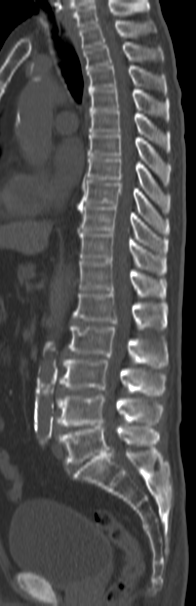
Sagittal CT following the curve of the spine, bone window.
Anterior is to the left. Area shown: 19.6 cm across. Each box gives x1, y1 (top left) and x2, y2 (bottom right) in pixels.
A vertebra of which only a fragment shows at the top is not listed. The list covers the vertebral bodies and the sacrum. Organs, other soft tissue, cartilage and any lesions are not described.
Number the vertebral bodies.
The vertebral bodies shown are:
- C7: x1=70 y1=0 x2=79 y2=8 (cut by the top edge)
- T1: x1=76 y1=6 x2=97 y2=26
- T2: x1=81 y1=27 x2=102 y2=47
- T3: x1=86 y1=48 x2=109 y2=67
- T4: x1=89 y1=69 x2=115 y2=88
- T5: x1=92 y1=90 x2=118 y2=110
- T6: x1=92 y1=111 x2=119 y2=131
- T7: x1=90 y1=135 x2=119 y2=155
- T8: x1=89 y1=159 x2=121 y2=179
- T9: x1=83 y1=181 x2=120 y2=203
- T10: x1=83 y1=207 x2=115 y2=230
- T11: x1=81 y1=234 x2=112 y2=257
- T12: x1=80 y1=261 x2=112 y2=288
- L1: x1=75 y1=294 x2=115 y2=320
- L2: x1=70 y1=327 x2=113 y2=354
- L3: x1=63 y1=360 x2=107 y2=386
- L4: x1=60 y1=396 x2=102 y2=425
- L5: x1=64 y1=427 x2=104 y2=461
- Sacrum and coccyx: x1=74 y1=447 x2=171 y2=593